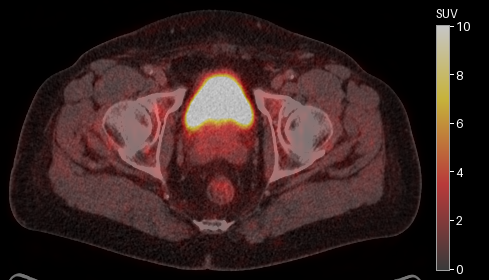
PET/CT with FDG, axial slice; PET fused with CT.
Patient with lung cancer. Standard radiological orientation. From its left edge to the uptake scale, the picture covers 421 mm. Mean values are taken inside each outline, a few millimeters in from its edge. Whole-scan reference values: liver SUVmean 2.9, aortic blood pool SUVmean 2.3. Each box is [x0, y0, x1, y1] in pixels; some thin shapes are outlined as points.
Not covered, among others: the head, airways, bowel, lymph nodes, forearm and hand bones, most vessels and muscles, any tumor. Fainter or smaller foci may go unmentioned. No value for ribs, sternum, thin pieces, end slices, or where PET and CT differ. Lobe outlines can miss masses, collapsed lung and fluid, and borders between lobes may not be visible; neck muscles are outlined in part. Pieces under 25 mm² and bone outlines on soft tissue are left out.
The slice passes through the pelvis.
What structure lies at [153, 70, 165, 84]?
Right external iliac or femoral vein.
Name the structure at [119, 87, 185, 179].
Right hip bone around the acetabulum, SUVmean 1.7.
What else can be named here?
Right iliopsoas: [100, 67, 149, 92]; SUVmean 0.8
Right gluteus maximus: [54, 164, 184, 238]; SUVmean 0.8
Left gluteus medius: [336, 124, 375, 176]; SUVmean 0.9
Left external iliac or femoral artery: [285, 68, 295, 78]
Sacrum: [194, 219, 233, 229]
Right gluteus medius: [54, 111, 92, 166]; SUVmean 1.2
Left gluteus maximus: [243, 167, 381, 240]; SUVmean 0.8
Left iliopsoas: [288, 71, 339, 98]; SUVmean 0.9
Right external iliac or femoral artery: [143, 65, 153, 73]
Urinary bladder: [183, 69, 253, 135]; peak above SUV 10, the top of the scale
Left femur: [284, 105, 332, 151]; SUVmean 0.8
Left gluteus minimus: outline 351,110 356,114 355,133 347,149 327,166 325,160 342,138; SUVmean 1.1
Right femur: [102, 99, 152, 148]; SUVmean 1.0
Left external iliac or femoral vein: [271, 74, 284, 89]
Left hip bone around the acetabulum: [253, 88, 322, 183]; SUVmean 1.5
Right gluteus minimus: outline 86,124 99,143 107,148 115,158 103,158 88,146 83,133 83,127